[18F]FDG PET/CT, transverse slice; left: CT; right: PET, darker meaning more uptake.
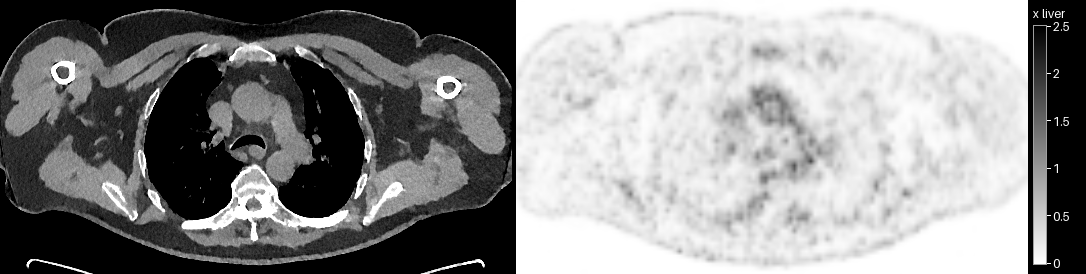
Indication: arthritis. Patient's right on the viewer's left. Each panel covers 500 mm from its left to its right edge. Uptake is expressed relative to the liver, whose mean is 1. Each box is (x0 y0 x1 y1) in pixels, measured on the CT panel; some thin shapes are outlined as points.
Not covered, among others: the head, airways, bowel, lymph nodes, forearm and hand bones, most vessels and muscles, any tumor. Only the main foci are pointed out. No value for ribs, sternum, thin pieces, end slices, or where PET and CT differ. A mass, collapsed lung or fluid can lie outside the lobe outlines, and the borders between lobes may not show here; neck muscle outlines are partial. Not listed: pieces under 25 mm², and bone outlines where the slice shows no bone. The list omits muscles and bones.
Thoracic level.
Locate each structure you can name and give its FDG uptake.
Left lower lobe (279 169 357 218): mean uptake 0.2 times the liver's. Right lower lobe (150 158 241 220): mean uptake 0.2 times the liver's. The left upper lobe is at (290 58 364 182), mean uptake 0.2 times the liver's. Right upper lobe, (144 57 232 177), mean uptake 0.3 times the liver's. The aorta is at (232 83 269 120) and (265 152 294 182), mean uptake 1.0 times the liver's. Pulmonary artery (272 102 305 160): mean uptake 0.9 times the liver's.